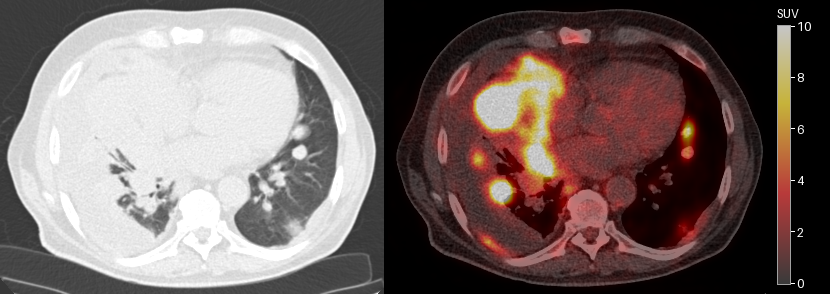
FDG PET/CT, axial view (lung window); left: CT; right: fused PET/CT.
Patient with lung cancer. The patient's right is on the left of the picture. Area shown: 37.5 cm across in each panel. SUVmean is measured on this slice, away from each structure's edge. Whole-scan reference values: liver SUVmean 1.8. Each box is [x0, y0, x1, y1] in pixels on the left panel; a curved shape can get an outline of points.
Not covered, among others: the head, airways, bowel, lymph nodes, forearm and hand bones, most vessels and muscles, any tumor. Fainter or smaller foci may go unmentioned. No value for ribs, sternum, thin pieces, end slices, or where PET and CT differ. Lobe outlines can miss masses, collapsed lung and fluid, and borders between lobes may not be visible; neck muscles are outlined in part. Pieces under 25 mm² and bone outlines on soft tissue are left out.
Chest.
| Structure | Location | Uptake |
|---|---|---|
| lower lobe of the left lung | [234, 126, 337, 246] | mean SUV 0.7, well below the liver |
| upper lobe of the left lung | outline 275,47 297,59 319,78 330,99 334,125 311,132 304,118 295,118 298,92 292,64 | mean SUV 0.4, well below the liver |
| heart muscle | outline 266,69 279,70 293,79 296,114 284,141 268,154 255,157 249,149 268,141 285,117 288,108 285,84 276,78 268,78 257,86 240,111 226,111 223,106 252,76 | mean SUV 1.8, similar to the liver |
| left atrium | [172, 132, 247, 174] | mean SUV 1.7, similar to the liver |
| right atrium | [141, 86, 191, 135] | mean SUV 2.0, similar to the liver |
| left ventricle | [220, 79, 287, 148] | mean SUV 1.8, similar to the liver |
| right ventricle | [183, 59, 265, 105] | mean SUV 1.3, below the liver |
| aorta | [217, 176, 248, 208] and [194, 109, 217, 134] | mean SUV 1.4, below the liver |
| left paraspinal muscles | [209, 249, 254, 271] | mean SUV 0.9 |
| right paraspinal muscles | [154, 249, 199, 271] | mean SUV 0.9 |
| right scapula | [45, 194, 52, 200] | - |
| sternum | [173, 28, 202, 43] | - |
| vertebrae (parts of two levels) | [180, 190, 217, 228] and [209, 232, 220, 240] and [184, 233, 196, 240] and [184, 241, 217, 257] | - |
| right ribs | [58, 62, 80, 95] and [51, 130, 59, 163] and [61, 195, 83, 237] and outline 179,223 184,226 185,233 168,255 139,265 120,262 123,259 139,258 161,246 176,234 | - |
| left ribs | [291, 46, 317, 69] and [334, 102, 345, 134] and [331, 167, 342, 205] and outline 221,222 243,241 264,250 279,252 305,243 287,257 261,257 237,251 219,231 | - |
Increased uptake in the chest, right of the midline covers [82, 52, 191, 215] (peak above the display maximum of SUV 10). A focus of increased uptake lies in the left lung field, in or next to the lower lobe of the left lung, at [292, 117, 308, 161]; SUV up to 9.3 here. There is a focus of increased uptake in the chest, right of the midline (SUV up to 7.2 here), at [82, 147, 101, 171]. Focal uptake in the chest, right of the midline, at [92, 234, 119, 255]: SUV up to 6.6 here. A focus of increased uptake lies in the chest, left of the midline, next to the lower lobe of the left lung, at [290, 222, 309, 240]; SUV up to 3.8 here.